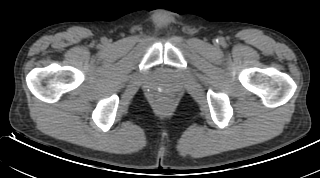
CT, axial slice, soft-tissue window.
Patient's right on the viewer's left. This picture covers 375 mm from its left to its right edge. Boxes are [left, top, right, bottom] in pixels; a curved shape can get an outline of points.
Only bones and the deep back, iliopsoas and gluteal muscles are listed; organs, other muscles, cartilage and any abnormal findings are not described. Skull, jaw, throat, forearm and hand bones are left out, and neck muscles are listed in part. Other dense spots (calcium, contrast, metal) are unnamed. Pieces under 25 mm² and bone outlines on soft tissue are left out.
Pelvis.
[{"structure": "left ischium", "location": "[207, 90, 232, 127]"}, {"structure": "left pelvic bone", "location": "[164, 41, 186, 68]"}, {"structure": "right ischium", "location": "[92, 95, 117, 131]"}, {"structure": "right pubis", "location": "[139, 42, 162, 70]"}, {"structure": "left femur", "location": "[239, 67, 295, 107]"}, {"structure": "right femur", "location": "[26, 63, 84, 102]"}, {"structure": "left gluteus maximus", "location": "[180, 110, 288, 156]"}, {"structure": "right gluteus maximus", "location": "[31, 102, 144, 152]"}, {"structure": "left iliopsoas muscle", "location": "[233, 44, 258, 62]"}, {"structure": "right iliopsoas muscle", "location": "[66, 46, 88, 63]"}]